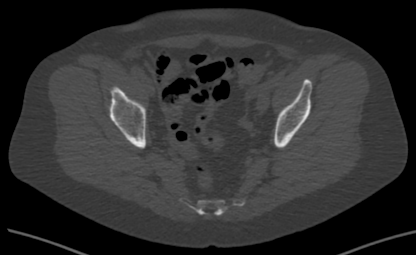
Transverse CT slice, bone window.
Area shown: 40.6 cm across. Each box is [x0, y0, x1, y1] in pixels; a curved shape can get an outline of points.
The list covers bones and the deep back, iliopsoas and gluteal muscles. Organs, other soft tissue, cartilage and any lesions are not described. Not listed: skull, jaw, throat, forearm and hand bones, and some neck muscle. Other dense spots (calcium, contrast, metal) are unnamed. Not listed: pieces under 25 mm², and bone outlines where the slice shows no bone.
The slice passes through the pelvis.
Left ilium: [275, 80, 311, 148]. Right ilium and acetabulum at [109, 86, 146, 148]. Sacrum at [179, 198, 229, 216] and [232, 198, 245, 205]. Left gluteus maximus: outline 352,141 357,146 357,157 342,176 284,200 265,213 247,211 247,203 276,178 290,172 318,168 345,151. The right gluteus maximus is at outline 61,140 85,157 158,184 175,198 180,214 164,216 146,205 73,176 59,160. Left gluteus medius: [286, 72, 363, 163]. Right gluteus medius at outline 56,77 75,87 84,114 106,141 109,151 113,155 131,158 137,164 135,167 124,167 112,157 79,153 61,139 49,93 50,81. Left gluteus minimus: outline 324,77 331,80 325,116 314,130 299,136 301,127 315,108 316,87. The right gluteus minimus is at outline 90,87 94,89 104,114 124,138 123,143 107,136 87,110 85,95. Left iliopsoas at [272, 58, 319, 108]. Right iliopsoas: [101, 61, 146, 100].